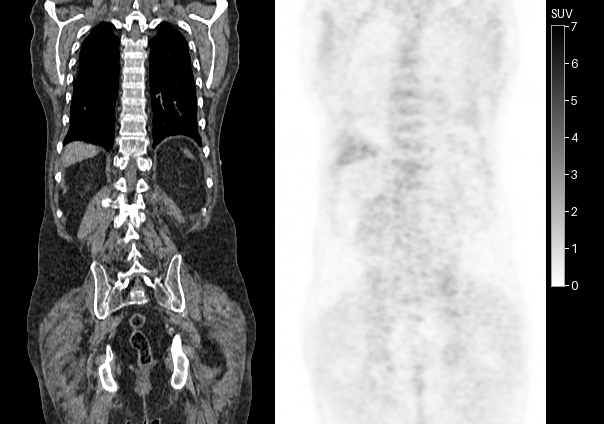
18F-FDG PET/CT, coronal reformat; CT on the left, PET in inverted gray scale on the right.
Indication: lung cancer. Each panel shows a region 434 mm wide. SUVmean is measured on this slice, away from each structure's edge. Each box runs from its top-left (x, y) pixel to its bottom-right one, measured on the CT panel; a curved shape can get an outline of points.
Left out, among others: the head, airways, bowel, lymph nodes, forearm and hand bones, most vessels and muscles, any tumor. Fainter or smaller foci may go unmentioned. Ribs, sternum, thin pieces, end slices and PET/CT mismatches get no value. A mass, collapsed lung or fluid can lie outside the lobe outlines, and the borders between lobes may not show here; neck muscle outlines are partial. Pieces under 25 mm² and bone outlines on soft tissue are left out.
The plane lies in the back part of the trunk.
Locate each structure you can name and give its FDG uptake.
Liver (62, 143) to (96, 166): SUVmean 1.9. The left lower lobe is at (149, 56) to (200, 147), SUVmean 0.7. Right lower lobe (65, 56) to (118, 151): SUVmean 0.6. The left upper lobe is at (149, 23) to (191, 72), SUVmean 0.5. Right upper lobe, (79, 23) to (118, 70), SUVmean 0.5. The spleen is at (184, 150) to (192, 157). Left deep back muscles, (140, 208) to (175, 264) and (139, 0) to (158, 16), SUVmean 0.8. The right deep back muscles are at (92, 221) to (125, 273) and (110, 0) to (131, 16), SUVmean 0.9. The left gluteus maximus is at (206, 283) to (243, 415), SUVmean 0.7. The right gluteus maximus is at (41, 289) to (84, 423), SUVmean 0.7. Left gluteus medius (181, 263) to (200, 320): SUVmean 0.7. Right gluteus medius (82, 272) to (93, 297): SUVmean 0.7. Left ilium, (165, 253) to (184, 312), SUVmean 1.4. Left hip bone (171, 334) to (188, 387): SUVmean 0.9. The right ilium is at (90, 261) to (109, 318), SUVmean 1.2. Right hip bone, (98, 345) to (116, 391), SUVmean 0.7. The sacrum is at (106, 278) to (147, 312) and outline (143, 276) (146, 276) (151, 283) (156, 278) (160, 278) (158, 282) (169, 295) (168, 307) (164, 307) (159, 303) (155, 289) (150, 284) (146, 284), SUVmean 1.0. Left scapula, outline (217, 0) (225, 0) (226, 7) (218, 18) (211, 23) (209, 28) (210, 37) (213, 41) (213, 67) (211, 82) (207, 87) (206, 83) (212, 63) (212, 43) (208, 35) (208, 26) (191, 18) (190, 15) (210, 19) (215, 10), SUVmean 0.9. Right scapula, outline (45, 2) (53, 2) (56, 18) (60, 23) (70, 17) (75, 17) (79, 13) (83, 13) (79, 18) (65, 23) (60, 30) (57, 53) (58, 68) (62, 75) (61, 83) (59, 82) (56, 65) (56, 41) (59, 35) (59, 26) (48, 14), SUVmean 0.9. The vertebrae (parts of 16 levels) are at (133, 0) to (137, 8) and (126, 11) to (144, 20) and (123, 21) to (131, 29) and (139, 21) to (147, 31) and (124, 39) to (144, 53) and (123, 54) to (144, 68) and (122, 71) to (144, 85) and (121, 86) to (144, 100) and (120, 101) to (144, 117) and (119, 118) to (145, 134) and (119, 137) to (145, 155) and (119, 158) to (128, 170) and (137, 158) to (145, 170) and (114, 178) to (125, 190) and (136, 178) to (147, 190) and (102, 193) to (144, 226) and (141, 212) to (144, 220) and (114, 216) to (119, 226) and (125, 223) to (138, 241) and (129, 244) to (139, 258) and outline (134, 261) (137, 261) (138, 264) (145, 268) (146, 271) (132, 271) (128, 275) (120, 275) (119, 272) (121, 274) (125, 274) (126, 272) (128, 272) (131, 269) (131, 266) (134, 264), SUVmean 1.5. Right ribs: (112, 21) to (122, 27) and (77, 26) to (89, 37) and (121, 36) to (124, 44) and (72, 41) to (78, 53) and (69, 58) to (74, 68) and (67, 73) to (71, 83) and (66, 94) to (70, 102) and (63, 116) to (67, 125) and (57, 143) to (61, 153) and (114, 156) to (117, 166) and (55, 173) to (60, 181) and (57, 208) to (61, 215). Left ribs: (148, 19) to (159, 27) and (178, 21) to (189, 33) and (143, 36) to (146, 46) and (189, 41) to (194, 52) and (193, 60) to (199, 70) and (196, 77) to (201, 87) and (198, 98) to (202, 108) and (199, 118) to (204, 128) and (203, 146) to (208, 155) and (148, 159) to (150, 170) and (206, 178) to (211, 187) and (202, 208) to (205, 213).